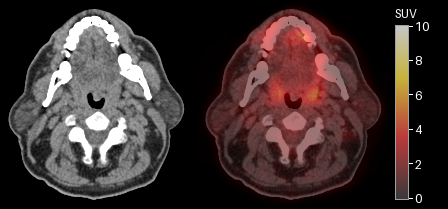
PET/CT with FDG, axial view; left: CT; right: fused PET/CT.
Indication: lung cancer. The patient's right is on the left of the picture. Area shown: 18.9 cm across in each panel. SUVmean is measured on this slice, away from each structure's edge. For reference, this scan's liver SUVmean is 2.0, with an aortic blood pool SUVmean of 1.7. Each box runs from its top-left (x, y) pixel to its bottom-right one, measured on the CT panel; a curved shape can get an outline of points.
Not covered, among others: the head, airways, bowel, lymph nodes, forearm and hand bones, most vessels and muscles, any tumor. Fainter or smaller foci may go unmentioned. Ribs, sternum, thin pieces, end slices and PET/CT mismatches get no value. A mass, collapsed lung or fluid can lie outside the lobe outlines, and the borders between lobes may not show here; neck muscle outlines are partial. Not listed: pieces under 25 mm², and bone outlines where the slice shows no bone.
Level of the upper cervical spine.
| Structure | Location | Uptake |
|---|---|---|
| cervical vertebrae (parts of two levels) | (85, 111) to (109, 129) and (65, 115) to (75, 124) and outline (120, 118) (123, 118) (126, 124) (126, 127) (121, 130) (124, 141) (111, 144) (104, 153) (106, 161) (102, 163) (100, 145) (107, 140) (113, 128) (119, 127) (117, 119) and (70, 127) to (81, 140) and (74, 131) to (92, 163) | SUVmean about 1.8 |
Focal uptake at the level of the upper neck, left of the midline, in front of the spine, at (98, 54) to (127, 104): peak SUV 4.9 in this picture. A focus of increased uptake lies at the level of the upper neck, over 4 cm in front of the spine, near the midline, at (89, 29) to (114, 47); peak SUV 4.6 in this picture. There is a focus of increased uptake at the level of the upper neck, right of the midline, in front of the spine (peak SUV 4.4 in this picture), at (74, 79) to (93, 102). There is a focus of increased uptake at the level of the upper neck, over 4 cm in front of the spine (peak SUV 3.4 in this picture), at (66, 24) to (80, 46).